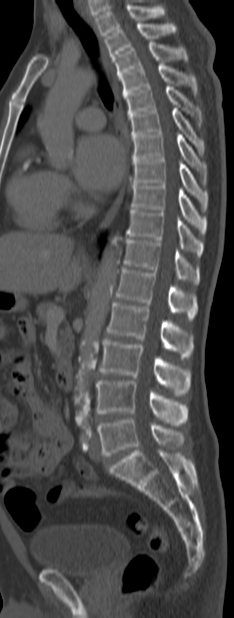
Sagittal CT following the curve of the spine, bone window.
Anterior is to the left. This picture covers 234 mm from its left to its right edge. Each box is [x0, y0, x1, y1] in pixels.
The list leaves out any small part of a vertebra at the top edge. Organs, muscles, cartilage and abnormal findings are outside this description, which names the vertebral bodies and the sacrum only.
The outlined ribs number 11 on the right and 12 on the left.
Levels are numbered from the top of the neck down, with 7 cervical, then 12 thoracic (whether or not they carry ribs), then lumbar. Counted this way, this spine has four lumbar vertebrae, the last being L4. Such a spine can be numbered in other ways too.
C7: [90, 0, 107, 13] (cut by the top edge). T1 at [98, 14, 116, 33]. T2 at [106, 32, 127, 53]. The T3 vertebra is at [115, 52, 138, 71]. T4: [122, 70, 146, 92]. The T5 vertebra is at [126, 90, 154, 111]. T6: [131, 111, 160, 134]. T7: [136, 135, 163, 158]. The T8 vertebra is at [136, 161, 165, 182]. T9 at [134, 186, 164, 209]. T10 at [129, 213, 163, 236]. The T11 vertebra is at [125, 240, 160, 267]. T12 at [119, 270, 155, 302]. The L1 vertebra is at [108, 303, 147, 337]. L2 at [102, 342, 141, 374]. The L3 vertebra is at [98, 381, 135, 413]. L4 at [98, 420, 137, 454]. The sacrum and coccyx are at [109, 450, 202, 575].